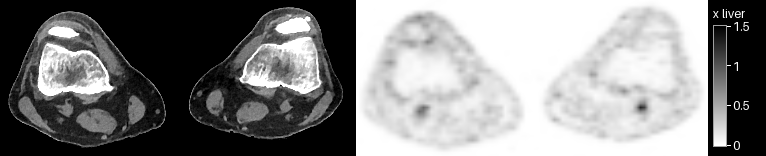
18F-FDG PET/CT, axial slice; CT on the left, PET in inverted gray scale on the right.
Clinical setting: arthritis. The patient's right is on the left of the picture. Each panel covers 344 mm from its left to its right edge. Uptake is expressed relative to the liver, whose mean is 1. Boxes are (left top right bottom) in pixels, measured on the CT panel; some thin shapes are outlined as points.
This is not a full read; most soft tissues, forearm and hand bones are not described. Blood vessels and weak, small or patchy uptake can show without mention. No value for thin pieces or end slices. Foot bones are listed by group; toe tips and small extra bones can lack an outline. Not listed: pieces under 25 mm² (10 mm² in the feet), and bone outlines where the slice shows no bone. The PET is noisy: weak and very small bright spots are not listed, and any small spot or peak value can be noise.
Knee region.
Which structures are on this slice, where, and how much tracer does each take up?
Structures:
Left femur: (241 36 321 93); mean uptake 0.1 times the liver's
Right femur: (36 42 112 94); mean uptake 0.1 times the liver's
Left patella: (276 16 310 33); mean uptake 0.2 times the liver's
Right patella: (47 22 78 36)